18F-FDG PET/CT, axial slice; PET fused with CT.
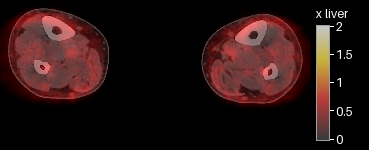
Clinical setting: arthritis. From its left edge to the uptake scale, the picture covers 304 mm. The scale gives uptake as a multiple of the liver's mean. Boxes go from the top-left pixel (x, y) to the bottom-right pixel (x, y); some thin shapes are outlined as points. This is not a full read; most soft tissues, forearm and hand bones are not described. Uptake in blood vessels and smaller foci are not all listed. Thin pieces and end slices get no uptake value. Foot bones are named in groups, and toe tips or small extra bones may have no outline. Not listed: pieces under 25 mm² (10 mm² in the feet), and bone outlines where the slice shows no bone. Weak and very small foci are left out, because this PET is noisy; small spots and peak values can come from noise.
The slice passes through the lower legs.
The left fibula is at (264, 62) to (278, 80). The right fibula is at (33, 59) to (49, 73). The left tibia is at (236, 19) to (267, 46), mean uptake 0.3 times the liver's. Right tibia (42, 15) to (74, 40): mean uptake 0.4 times the liver's.